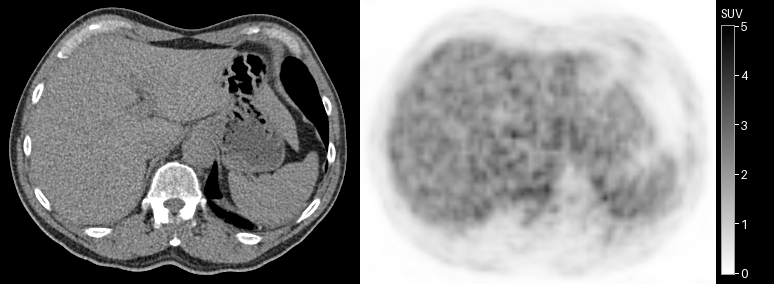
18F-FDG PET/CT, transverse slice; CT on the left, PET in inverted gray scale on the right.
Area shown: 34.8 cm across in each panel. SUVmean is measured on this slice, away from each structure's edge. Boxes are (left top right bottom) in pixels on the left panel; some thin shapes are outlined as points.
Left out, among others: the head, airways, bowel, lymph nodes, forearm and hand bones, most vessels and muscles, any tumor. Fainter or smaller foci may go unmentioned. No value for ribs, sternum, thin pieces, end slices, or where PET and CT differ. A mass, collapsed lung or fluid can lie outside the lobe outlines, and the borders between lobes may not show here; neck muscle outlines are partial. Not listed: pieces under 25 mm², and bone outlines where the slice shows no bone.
Lower chest and upper abdomen.
| Structure | Location | Uptake |
|---|---|---|
| liver | (32 37 237 222) and (281 106 295 145) | SUVmean 2.1 |
| left lower lobe | (283 59 328 144) and (205 169 214 192) and (211 187 217 195) | SUVmean 0.3, well below the liver |
| spleen | (229 151 319 222) | SUVmean 2.1, similar to the liver |
| stomach | (198 51 288 172) | SUVmean 1.8, similar to the liver |
| aorta | (183 137 214 167) | SUVmean 2.2, similar to the liver |
| inferior vena cava | (144 140 163 158) | SUVmean 2.1, similar to the liver |
| portal and splenic vein | (132 105 146 113) | - |
| left deep back muscles | (183 222 246 259) | SUVmean 0.6 |
| right deep back muscles | (99 220 168 255) | SUVmean 0.6 |
| vertebrae (parts of two levels) | (147 162 200 227) and (159 214 166 221) and (170 239 178 244) | SUVmean 2.6 |
| right ribs | (33 83 43 101) and (24 136 29 153) and (35 188 48 208) and (86 228 109 236) | - |
| left ribs | (323 96 329 113) and (327 142 334 161) and (298 199 319 221) and (238 234 262 242) | - |